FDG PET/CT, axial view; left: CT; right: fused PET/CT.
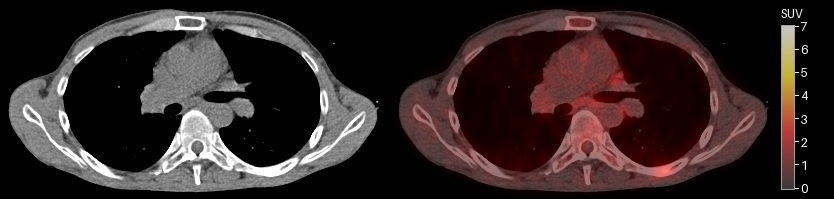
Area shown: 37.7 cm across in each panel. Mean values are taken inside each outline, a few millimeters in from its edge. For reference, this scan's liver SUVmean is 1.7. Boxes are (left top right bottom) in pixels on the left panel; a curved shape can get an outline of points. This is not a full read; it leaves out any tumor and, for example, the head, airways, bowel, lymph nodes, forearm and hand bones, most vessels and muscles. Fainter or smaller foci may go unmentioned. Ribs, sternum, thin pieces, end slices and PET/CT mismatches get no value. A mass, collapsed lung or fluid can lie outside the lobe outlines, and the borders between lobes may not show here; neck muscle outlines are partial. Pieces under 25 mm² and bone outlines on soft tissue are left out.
The slice passes through the chest.
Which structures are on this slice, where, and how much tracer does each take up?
[{"structure": "left lower lobe", "location": "(220 117 305 155) and (256 154 268 164)", "uptake": "SUVmean about 0.7, below the liver"}, {"structure": "right lower lobe", "location": "(86 114 180 170)", "uptake": "SUVmean about 0.7, below the liver"}, {"structure": "right middle lobe", "location": "(89 106 103 119)"}, {"structure": "left upper lobe", "location": "(213 31 319 139)", "uptake": "SUVmean about 0.5, well below the liver"}, {"structure": "right upper lobe", "location": "(64 31 183 147)", "uptake": "SUVmean about 0.5, well below the liver"}, {"structure": "aorta", "location": "(167 45 192 72) and (210 103 232 127)", "uptake": "SUVmean about 1.1, below the liver"}, {"structure": "pulmonary artery", "location": "(149 42 225 107) and (236 100 249 113)", "uptake": "SUVmean about 1.1, below the liver"}, {"structure": "left deep back muscles", "location": "(203 165 234 185)", "uptake": "SUVmean about 0.6"}, {"structure": "right deep back muscles", "location": "(161 163 192 185)", "uptake": "SUVmean about 0.6"}, {"structure": "left scapula", "location": "outline 361,113 364,114 364,119 358,128 341,137 320,156 302,162 308,154 331,144"}, {"structure": "right scapula", "location": "outline 26,105 40,116 51,138 76,154 82,163 60,150 38,124 25,117 23,108"}, {"structure": "sternum", "location": "(173 16 204 29)"}, {"structure": "vertebrae (parts of two levels)", "location": "outline 190,111 198,111 209,121 212,147 226,158 232,167 230,169 210,158 200,157 204,144 194,140 189,147 195,157 180,161 164,172 168,159 182,147 180,127 and (193 165 199 183)", "uptake": "SUVmean about 1.3"}, {"structure": "right ribs", "location": "(75 46 92 62) and (58 77 66 95) and (59 111 69 132) and (155 135 180 173) and (81 149 122 178)"}, {"structure": "left ribs", "location": "(303 53 317 73) and (320 91 326 113) and (310 126 322 147) and outline 216,134 235,157 257,168 269,168 292,159 295,162 279,175 259,175 237,169 214,145"}]